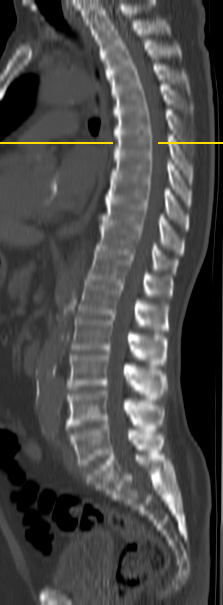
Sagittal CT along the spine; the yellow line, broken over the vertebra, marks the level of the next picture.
The line crosses the T7 vertebral body.
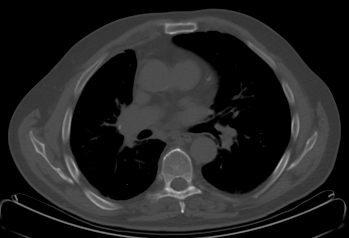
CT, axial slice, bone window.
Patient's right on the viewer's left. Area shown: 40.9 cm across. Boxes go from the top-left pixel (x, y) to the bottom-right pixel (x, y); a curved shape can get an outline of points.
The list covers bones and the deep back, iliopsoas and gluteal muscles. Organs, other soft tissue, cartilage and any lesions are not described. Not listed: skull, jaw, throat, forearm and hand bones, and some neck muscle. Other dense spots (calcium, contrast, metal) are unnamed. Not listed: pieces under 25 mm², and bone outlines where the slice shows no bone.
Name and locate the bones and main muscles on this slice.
Anatomy:
Part of T6: (179, 200) to (184, 211)
T7: (149, 148) to (200, 202)
Left rib 4: (249, 43) to (275, 67)
Left rib 5: (283, 84) to (293, 103)
Left rib 6: (291, 117) to (299, 139)
Left rib 7: outline (286, 153) (288, 153) (289, 156) (284, 168) (276, 179) (263, 190) (271, 181) (273, 172)
Right rib 4: outline (101, 59) (81, 89) (75, 93) (76, 85) (83, 73)
Right rib 5: (62, 111) to (70, 141)
Right rib 6: (65, 158) to (78, 180)
Right rib 7: outline (88, 191) (114, 204) (118, 208) (105, 209) (100, 207) (86, 195)
Sternum: (165, 22) to (196, 34)
Left scapula: (288, 132) to (316, 168)
Right scapula: outline (30, 132) (43, 144) (45, 155) (49, 162) (59, 168) (72, 182) (64, 179) (35, 150) (30, 138)
Left paraspinal muscles: (186, 197) to (219, 213)
Right paraspinal muscles: (144, 198) to (177, 214)